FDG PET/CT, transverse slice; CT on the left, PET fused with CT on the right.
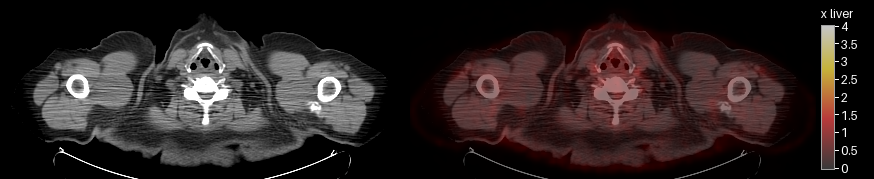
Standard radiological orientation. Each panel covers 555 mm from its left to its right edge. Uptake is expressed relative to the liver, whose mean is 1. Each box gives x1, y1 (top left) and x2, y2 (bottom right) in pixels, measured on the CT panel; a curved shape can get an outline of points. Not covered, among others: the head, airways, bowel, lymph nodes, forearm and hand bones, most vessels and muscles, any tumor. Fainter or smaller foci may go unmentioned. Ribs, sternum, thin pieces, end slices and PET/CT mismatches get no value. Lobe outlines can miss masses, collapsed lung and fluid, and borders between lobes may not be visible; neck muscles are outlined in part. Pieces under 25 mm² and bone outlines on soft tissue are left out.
The slice passes through the lower neck.
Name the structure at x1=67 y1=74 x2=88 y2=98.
Right humerus, mean uptake 0.4 times the liver's.
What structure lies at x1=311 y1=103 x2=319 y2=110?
Left scapula.
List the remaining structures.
Left humerus: x1=318 y1=77 x2=340 y2=101; mean uptake 0.3 times the liver's
Cervical vertebrae (parts of two levels): x1=189 y1=78 x2=226 y2=91 and x1=185 y1=88 x2=195 y2=95 and x1=217 y1=89 x2=229 y2=94 and outline 188,94 196,94 204,101 210,100 216,94 226,95 222,99 214,100 207,106 205,111 197,100 188,98 186,96 and x1=202 y1=112 x2=208 y2=123; mean uptake 0.6 times the liver's
Left deep back muscles (part): x1=212 y1=107 x2=228 y2=123; mean uptake 0.5 times the liver's
Right deep back muscles (part): x1=178 y1=104 x2=197 y2=122; mean uptake 0.4 times the liver's